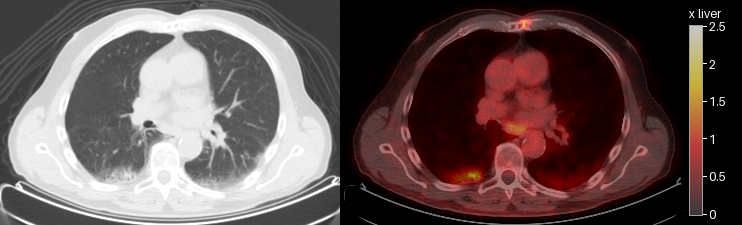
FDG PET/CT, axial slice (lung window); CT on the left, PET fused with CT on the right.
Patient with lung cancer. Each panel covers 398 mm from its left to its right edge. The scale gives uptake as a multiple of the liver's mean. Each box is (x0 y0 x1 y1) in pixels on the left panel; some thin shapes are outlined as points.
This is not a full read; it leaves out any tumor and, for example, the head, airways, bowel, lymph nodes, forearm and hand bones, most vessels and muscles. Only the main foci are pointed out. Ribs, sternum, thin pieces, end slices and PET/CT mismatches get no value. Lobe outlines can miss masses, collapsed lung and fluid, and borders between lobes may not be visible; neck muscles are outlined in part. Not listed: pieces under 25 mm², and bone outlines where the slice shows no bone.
Chest.
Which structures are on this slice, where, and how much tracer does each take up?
Structures:
- Lower lobe of the left lung: (185 130 267 188); about 0.4 x liver
- Lower lobe of the right lung: (67 120 162 182); about 0.3 x liver
- Middle lobe of the right lung: (83 93 133 126)
- Upper lobe of the left lung: (182 29 279 145); about 0.2 x liver
- Upper lobe of the right lung: (65 31 174 131); about 0.1 x liver
- Aorta: (141 59 172 90) and (179 132 201 159); about 0.7 x liver
- Pulmonary artery: (170 53 202 86) and (135 103 164 121); about 0.7 x liver
- Left paraspinal muscles: (170 191 199 206); about 0.4 x liver
- Right paraspinal muscles: (129 189 161 205); about 0.4 x liver
- Left scapula: (257 146 302 188)
- Right scapula: outline 40,143 46,145 51,154 59,162 66,176 79,183 81,186 66,178 57,162 49,154 36,150 35,147
- Sternum: (163 20 187 31)
- Vertebrae (parts of two levels): (135 144 191 195) and (161 189 168 197)
- Right ribs: (97 30 118 47) and (60 97 67 112) and (57 128 65 141) and (65 150 76 169) and (89 181 116 190)
- Left ribs: outline 241,35 249,38 265,51 275,66 276,75 264,56 252,44 240,37 and (277 115 285 135) and (265 146 276 162) and (179 169 183 177) and (242 172 258 188) and (189 183 223 197)
Focal uptake in the chest, right of the midline, next to the lower lobe of the right lung, at (123 172 134 177): up to 1.7 x liver.